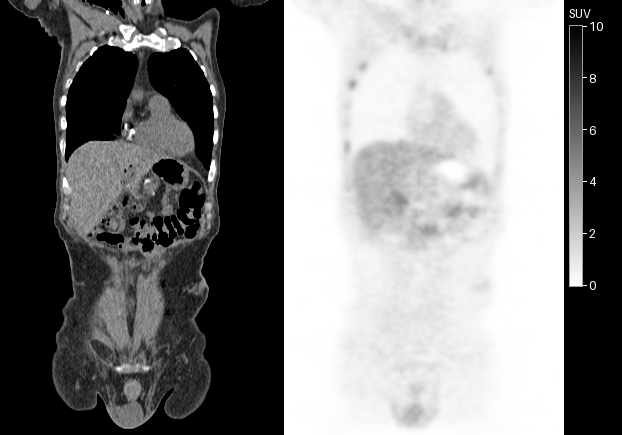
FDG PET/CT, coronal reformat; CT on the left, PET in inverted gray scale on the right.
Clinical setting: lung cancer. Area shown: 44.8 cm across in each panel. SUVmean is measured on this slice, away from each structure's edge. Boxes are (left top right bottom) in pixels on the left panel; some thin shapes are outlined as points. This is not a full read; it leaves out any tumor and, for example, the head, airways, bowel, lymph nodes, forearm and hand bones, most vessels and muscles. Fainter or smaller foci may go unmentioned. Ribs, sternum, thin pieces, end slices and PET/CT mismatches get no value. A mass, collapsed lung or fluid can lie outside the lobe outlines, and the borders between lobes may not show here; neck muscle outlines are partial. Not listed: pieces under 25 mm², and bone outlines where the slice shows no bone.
The plane lies in the front part of the trunk.
On this slice:
Liver: (66 141 164 235); SUVmean 2.7
Right lower lobe: outline 88,131 105,131 114,135 114,138 112,140 84,141 74,147 66,158 66,141 75,135 81,135; SUVmean 0.5
Right middle lobe: (66 97 124 140); SUVmean 0.3
Left upper lobe: (148 49 212 168); SUVmean 0.3
Right upper lobe: (68 47 136 102); SUVmean 0.3
Stomach: (151 157 187 186); SUVmean 0.5
Myocardium: (159 116 195 153); SUVmean 1.4
Right atrium: (118 101 133 136); SUVmean 1.0
Left ventricle: (170 124 191 149); SUVmean 1.5
Right ventricle: (132 103 173 153); SUVmean 1.7
Aorta: (131 90 142 100)
Pulmonary artery: (149 94 168 106); SUVmean 1.5
Left pubic bone near the pubic tubercle: (143 366 146 368)
Right pubic bone near the pubic tubercle: (117 367 121 370)
Left clavicle: (160 30 164 35)
Right clavicle: (120 24 133 38); SUVmean 2.0
Sternum: (128 34 163 51)
Right ribs: (109 37 116 46) and (90 47 95 55) and (76 62 81 70) and (66 79 71 87) and (61 96 65 106) and (61 118 65 128) and (60 141 65 153) and (63 178 67 188)
Left ribs: (173 37 179 48) and (190 51 195 59) and (201 66 205 76) and (209 86 214 95) and (213 107 216 117) and (213 131 217 143) and (209 159 214 179)